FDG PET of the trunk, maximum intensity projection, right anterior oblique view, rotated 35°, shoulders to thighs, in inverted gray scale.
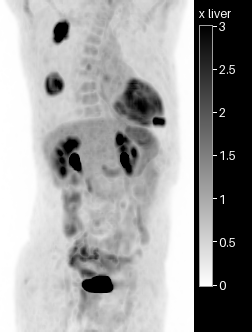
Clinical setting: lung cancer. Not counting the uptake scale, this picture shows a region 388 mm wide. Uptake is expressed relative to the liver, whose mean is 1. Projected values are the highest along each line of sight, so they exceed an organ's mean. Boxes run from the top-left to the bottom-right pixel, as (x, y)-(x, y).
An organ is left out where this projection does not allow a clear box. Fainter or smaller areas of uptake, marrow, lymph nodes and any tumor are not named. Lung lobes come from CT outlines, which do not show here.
Organs that stand out:
Heart: (94, 69)-(164, 127); peak above the display maximum of 3 x liver
Stomach with its contents: (96, 119)-(158, 180); up to 2.2 x liver
Left kidney: (110, 129)-(143, 180); peak above the display maximum of 3 x liver
Right kidney: (47, 129)-(87, 180); peak above the display maximum of 3 x liver
Bladder: (80, 269)-(118, 295); peak above the display maximum of 3 x liver
There is a focus of increased uptake in the chest, right of the midline (peak above the display maximum of 3 x liver), at (51, 19)-(69, 44). Focal uptake in the left lung field, in or next to the lower lobe of the left lung, at (152, 116)-(165, 127): peak above the display maximum of 3 x liver. There is a focus of increased uptake in the right lung field, in or next to the lower lobe of the right lung (peak above the display maximum of 3 x liver), at (44, 72)-(64, 95).
Further areas of uptake project over the abdomen or pelvis at (69, 249)-(99, 265); up to 2.5 x liver.